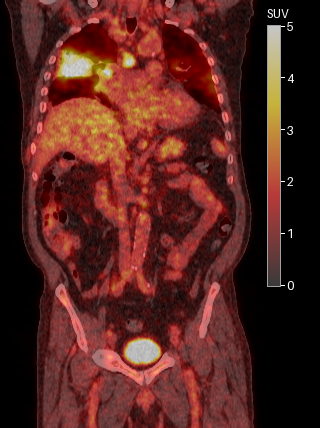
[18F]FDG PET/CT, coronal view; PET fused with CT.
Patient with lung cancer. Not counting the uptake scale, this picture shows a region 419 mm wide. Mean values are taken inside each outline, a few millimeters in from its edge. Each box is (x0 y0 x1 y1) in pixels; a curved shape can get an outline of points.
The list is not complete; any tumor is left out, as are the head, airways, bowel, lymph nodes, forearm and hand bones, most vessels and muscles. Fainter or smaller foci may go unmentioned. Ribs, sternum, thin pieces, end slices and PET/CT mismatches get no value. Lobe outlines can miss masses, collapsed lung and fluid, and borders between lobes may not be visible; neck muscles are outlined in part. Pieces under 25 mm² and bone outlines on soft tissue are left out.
The plane lies in the middle of the trunk.
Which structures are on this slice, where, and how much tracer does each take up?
Urinary bladder, (122 338 160 365), peak above SUV 5, the top of the scale. Liver, (34 98 123 174), SUVmean 2.4. Right middle lobe, (49 71 105 100), SUVmean 1.4, below the liver. Left upper lobe (162 24 218 112): SUVmean 1.2, below the liver. The right upper lobe is at (62 24 116 61) and (74 73 97 82) and (101 64 103 68), SUVmean 1.3, below the liver. Pancreas, (165 163 185 172), SUVmean 1.7, below the liver. Spleen (210 139 224 157): SUVmean 1.8, below the liver. Stomach, (154 137 184 159), SUVmean 2.5, similar to the liver. The right thyroid lobe is at (121 13 124 22). Myocardium, outline 169,84 180,86 189,96 195,99 199,107 198,114 187,125 170,130 161,129 158,122 161,124 176,122 188,114 189,107 184,98 178,95 165,95 165,90, SUVmean 1.4, below the liver. Left atrium, (119 88 162 119), SUVmean 2.3, similar to the liver. Right atrium: (127 116 140 125). The left ventricle is at (158 96 188 123), SUVmean 2.0, below the liver. The aorta is at (131 210 150 264) and (138 36 160 55), SUVmean 1.8, below the liver. Left iliac artery, (135 265 150 292), SUVmean 2.1, similar to the liver. The left external iliac artery is at (171 325 179 333). Right iliac artery, (112 280 125 296), SUVmean 1.9, below the liver. Right external iliac artery: (106 330 111 335). The left external iliac or femoral vein is at (169 330 178 344). The left common iliac vein is at (127 274 134 282). Right external iliac vein: (108 332 116 344). Right common iliac vein: (120 270 126 277). Inferior vena cava, (110 143 129 269) and (124 120 140 138), SUVmean 1.9, below the liver. Portal and splenic vein: (157 165 164 170). Pulmonary artery, (102 60 160 87), SUVmean 1.8, below the liver. Left gluteus medius at (220 313 229 333). Right gluteus medius, (49 310 62 346), SUVmean 1.0. Left gluteus minimus, (210 302 222 335), SUVmean 0.9. Right gluteus minimus (61 304 72 346): SUVmean 0.9. The left iliopsoas is at (183 295 211 374), SUVmean 0.9. Right iliopsoas (72 304 104 348) and (71 370 90 388): SUVmean 1.0. The left ilium is at outline 213,282 217,283 218,288 212,300 205,333 203,337 200,337 200,323 204,316 207,298, SUVmean 1.6. Left pubic bone, outline 164,353 167,353 174,360 173,363 155,374 152,380 146,384 145,370 154,366, SUVmean 1.9. The right hip bone is at outline 96,349 109,349 116,353 131,370 142,372 142,384 136,382 128,374 124,374 121,371 112,371 98,365 92,358, SUVmean 1.9. The right ilium is at outline 59,283 64,285 64,292 81,325 87,347 86,352 77,344 77,334 73,328 68,310 55,294 55,289, SUVmean 1.6. Left clavicle: (166 0 173 7). The right clavicle is at (88 0 96 7). Right humerus: (39 0 56 3). The right ribs are at (88 19 97 23) and (69 28 79 33) and (56 41 62 46) and (49 56 54 63) and (44 73 48 80) and (41 88 46 95) and (40 103 45 112) and (37 122 41 132) and (31 143 34 153) and (33 171 36 179). Left ribs: (164 19 177 25) and (184 30 193 35) and (200 43 205 50) and (208 58 213 65) and (212 75 217 83) and (218 94 222 102) and (222 113 227 121) and (225 131 229 140) and (228 154 231 162) and (228 176 231 183).
Increased uptake in the chest, right of the midline, next to the right upper lobe and the right middle lobe covers (58 49 111 78) (peak above SUV 5, the top of the scale). There is a focus of increased uptake in the chest, near the midline, next to the pulmonary artery (peak above SUV 5, the top of the scale), at (124 54 133 67). There is a focus of increased uptake in the chest, right of the midline, next to the right middle lobe and the right upper lobe (peak SUV 3.5 in this picture), at (94 83 98 87).